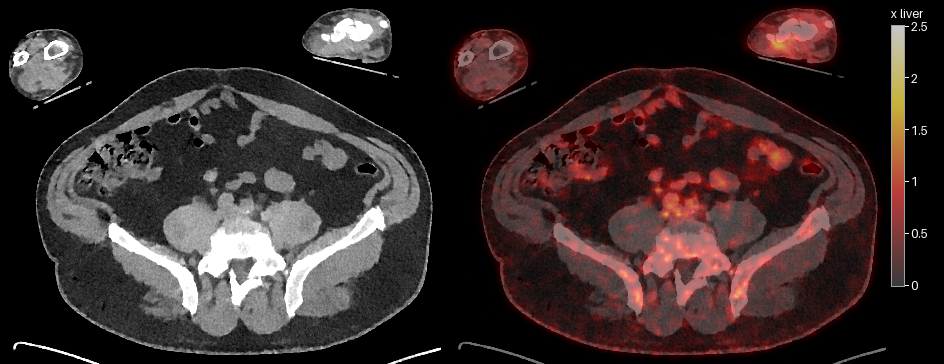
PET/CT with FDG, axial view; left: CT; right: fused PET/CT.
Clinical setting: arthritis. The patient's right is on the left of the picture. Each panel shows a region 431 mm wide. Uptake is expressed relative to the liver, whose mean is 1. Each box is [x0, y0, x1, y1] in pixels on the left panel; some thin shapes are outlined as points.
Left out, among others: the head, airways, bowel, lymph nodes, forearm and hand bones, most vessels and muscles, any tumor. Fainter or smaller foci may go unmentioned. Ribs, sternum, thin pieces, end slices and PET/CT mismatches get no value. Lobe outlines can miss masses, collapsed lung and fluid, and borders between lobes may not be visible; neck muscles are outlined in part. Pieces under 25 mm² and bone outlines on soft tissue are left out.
Pelvic level.
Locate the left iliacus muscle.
Outline 340,227 350,228 327,245 308,254 300,254 308,244.
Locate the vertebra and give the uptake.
At [200, 231, 285, 303]; about 0.7 x liver.
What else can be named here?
Left iliac bone: outline 370,208 380,208 385,217 383,228 315,265 303,280 302,303 289,317 284,297 287,278 296,261 342,240; about 0.6 x liver
Right psoas muscle: [165, 204, 215, 251]; about 0.2 x liver
Left psoas muscle: [266, 203, 316, 245]; about 0.2 x liver
Right iliac bone: outline 111,222 116,222 140,245 188,269 197,292 197,308 193,316 183,307 183,289 177,277 148,257 112,241 108,234; about 0.6 x liver
Right common iliac vein: [216, 207, 230, 219]
Right common iliac artery: [219, 192, 233, 206]
Left gluteus medius: [305, 235, 379, 291]; about 0.2 x liver
Left common iliac vein: [229, 206, 245, 217]
Left gluteus maximus: [308, 289, 350, 311]; about 0.2 x liver
Right gluteus medius: outline 112,246 141,256 170,273 178,284 178,296 168,296 132,276 115,260; about 0.2 x liver
Left common iliac artery: [240, 198, 258, 212]
Right iliacus muscle: [149, 243, 173, 257]
Left paraspinal muscles: [245, 287, 284, 331]; about 0.2 x liver
Right gluteus maximus: [149, 298, 175, 312]
Right paraspinal muscles: [200, 281, 233, 331]; about 0.2 x liver